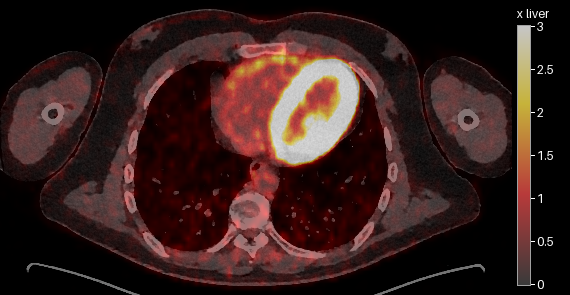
[18F]FDG PET/CT, axial view; fused image.
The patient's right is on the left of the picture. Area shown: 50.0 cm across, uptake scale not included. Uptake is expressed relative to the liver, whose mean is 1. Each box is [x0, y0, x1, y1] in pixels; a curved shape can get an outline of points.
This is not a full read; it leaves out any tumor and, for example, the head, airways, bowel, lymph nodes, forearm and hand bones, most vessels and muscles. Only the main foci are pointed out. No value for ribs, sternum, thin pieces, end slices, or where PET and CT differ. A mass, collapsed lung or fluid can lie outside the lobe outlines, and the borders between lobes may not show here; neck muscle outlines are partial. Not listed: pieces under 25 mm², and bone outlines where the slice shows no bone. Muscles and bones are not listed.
Thoracic level.
| Structure | Location | Uptake |
|---|---|---|
| lower lobe of the left lung | [272, 155, 387, 249] | about 0.3 x liver |
| lower lobe of the right lung | [133, 135, 251, 251] | about 0.3 x liver |
| middle lobe of the right lung | [136, 61, 218, 155] | about 0.2 x liver |
| upper lobe of the left lung | [328, 94, 386, 157] | about 0.2 x liver |
| heart muscle | outline 324,65 339,65 353,78 356,87 353,115 333,146 313,157 294,157 289,150 311,147 322,141 334,129 348,104 345,79 336,72 323,73 303,88 296,103 280,121 275,135 271,121 281,99 304,74 | above the display maximum of 3 x liver |
| left atrium | [275, 139, 282, 149] | - |
| right atrium | [212, 88, 270, 152] | about 0.8 x liver |
| left ventricle | [277, 73, 347, 149] | about 2.1 x liver |
| right ventricle | [231, 58, 323, 120] | about 1.0 x liver |
| aorta | [255, 170, 278, 194] | about 0.7 x liver |
| IVC | [232, 144, 263, 154] | - |